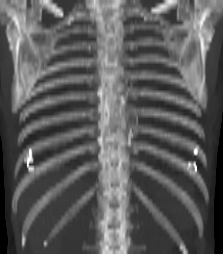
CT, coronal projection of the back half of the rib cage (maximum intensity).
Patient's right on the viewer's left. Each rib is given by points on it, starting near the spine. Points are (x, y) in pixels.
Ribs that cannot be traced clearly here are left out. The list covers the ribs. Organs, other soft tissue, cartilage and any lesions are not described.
Right 2nd rib: (58, 26)
Left 2nd rib: (157, 19)
Right 3rd rib: (80, 28) (59, 36)
Left 3rd rib: (138, 26) (159, 28)
Right 4th rib: (80, 45) (60, 49)
Left 4th rib: (139, 41) (160, 43)
Right 5th rib: (80, 62) (60, 66) (40, 76)
Left 5th rib: (139, 57) (159, 61)
Right 6th rib: (81, 78) (60, 82) (39, 87)
Left 6th rib: (139, 74) (160, 78) (181, 82)
Right 7th rib: (81, 95) (61, 99) (40, 104)
Left 7th rib: (140, 91) (161, 95) (182, 101)
Right 8th rib: (82, 113) (61, 117) (41, 123)
Left 8th rib: (140, 112) (161, 114) (182, 121)
Right 9th rib: (83, 132) (62, 139) (41, 145)
Left 9th rib: (141, 128) (162, 135) (183, 143)
Right 10th rib: (83, 148) (62, 159) (42, 168)
Left 10th rib: (141, 145) (163, 155) (184, 166)
Right 11th rib: (84, 169) (63, 185) (42, 202)
Left 11th rib: (142, 167) (163, 180) (184, 198)
Right 12th rib: (84, 199) (63, 221)
Left 12th rib: (142, 197) (163, 221)